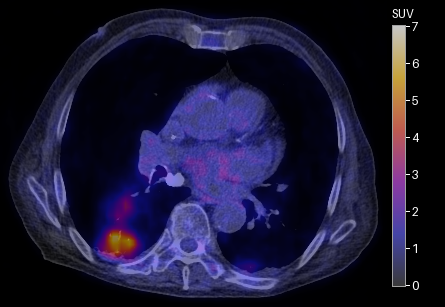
[18F]FDG PET/CT, axial view; PET fused with CT.
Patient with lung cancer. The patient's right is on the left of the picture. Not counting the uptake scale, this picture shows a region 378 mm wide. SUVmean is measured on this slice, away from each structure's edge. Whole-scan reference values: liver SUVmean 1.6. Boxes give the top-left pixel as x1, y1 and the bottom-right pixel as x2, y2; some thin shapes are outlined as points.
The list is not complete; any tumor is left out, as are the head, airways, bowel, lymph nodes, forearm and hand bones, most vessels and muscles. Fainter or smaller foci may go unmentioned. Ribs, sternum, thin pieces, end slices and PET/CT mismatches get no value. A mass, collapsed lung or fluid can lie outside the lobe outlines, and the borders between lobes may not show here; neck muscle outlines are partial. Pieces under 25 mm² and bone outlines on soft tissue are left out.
The slice passes through the chest.
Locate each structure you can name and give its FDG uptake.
Left lower lobe x1=218 y1=189 x2=323 y2=275: SUVmean 0.4, well below the liver. Right lower lobe, outline 130,166 133,166 133,179 122,183 102,202 104,220 92,247 79,233 68,199 88,185 and outline 160,184 169,188 187,188 188,195 172,205 168,216 163,219 163,229 148,247 148,236 134,223 141,214 151,215 150,198, SUVmean 0.4, well below the liver. Right middle lobe at outline 133,159 133,165 121,168 114,175 90,184 93,177 100,173 102,169 131,162. Left upper lobe, x1=227 y1=45 x2=337 y2=210, SUVmean 0.2, well below the liver. Right upper lobe x1=61 y1=36 x2=224 y2=198: SUVmean 0.2, well below the liver. The left atrium is at x1=199 y1=154 x2=248 y2=185. The aorta is at x1=181 y1=94 x2=228 y2=138 and x1=213 y1=200 x2=246 y2=233, SUVmean 1.2, below the liver. The main pulmonary artery is at x1=227 y1=88 x2=264 y2=128, SUVmean 1.4, similar to the liver. Pulmonary artery, x1=145 y1=145 x2=188 y2=165, SUVmean 1.5, similar to the liver. The left deep back muscles are at x1=192 y1=266 x2=221 y2=287, SUVmean 0.9. The right deep back muscles are at x1=150 y1=265 x2=180 y2=284, SUVmean 0.8. Left scapula at x1=331 y1=220 x2=355 y2=242. The right scapula is at outline 30,177 33,177 45,189 48,207 56,218 58,226 50,220 30,189 28,184, SUVmean 0.8. Sternum: x1=193 y1=30 x2=232 y2=49. Vertebrae (parts of two levels), x1=153 y1=203 x2=220 y2=278 and x1=182 y1=266 x2=189 y2=289, SUVmean 1.1. Right ribs at x1=58 y1=97 x2=72 y2=138 and x1=55 y1=171 x2=66 y2=213 and x1=70 y1=228 x2=94 y2=262 and outline 166,230 168,242 158,253 148,273 121,272 118,269 119,265 146,256. The left ribs are at x1=335 y1=108 x2=345 y2=152 and x1=327 y1=179 x2=340 y2=215 and x1=296 y1=233 x2=323 y2=269 and x1=219 y1=264 x2=224 y2=273 and x1=225 y1=270 x2=275 y2=289.
There is a focus of increased uptake in the chest, right of the midline (peak SUV 6.2 in this picture), at x1=100 y1=225 x2=138 y2=258. A focus of increased uptake lies in the right lung field, at x1=115 y1=198 x2=131 y2=222; peak SUV 3.3 in this picture.